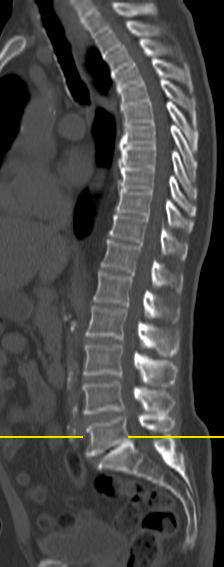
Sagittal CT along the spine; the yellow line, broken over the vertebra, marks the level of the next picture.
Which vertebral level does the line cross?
Level: L5.
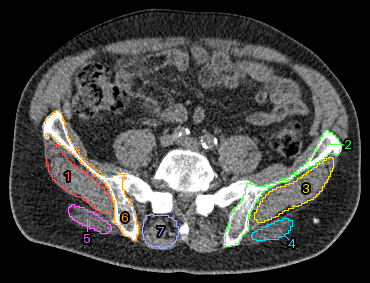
CT, axial slice, soft-tissue window.
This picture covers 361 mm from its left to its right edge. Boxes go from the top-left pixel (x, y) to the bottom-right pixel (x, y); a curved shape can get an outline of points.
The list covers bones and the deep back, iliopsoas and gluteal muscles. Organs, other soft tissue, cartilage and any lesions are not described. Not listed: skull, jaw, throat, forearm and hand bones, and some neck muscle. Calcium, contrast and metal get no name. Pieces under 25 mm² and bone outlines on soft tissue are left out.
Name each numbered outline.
1: right gluteus medius
2: left ilium
3: left gluteus medius
4: left gluteus maximus
5: right gluteus maximus
6: right ilium
7: right deep back muscles
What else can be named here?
L5 vertebra: (156, 150) to (216, 190) and (156, 203) to (171, 213) and (197, 204) to (205, 214)
Sacrum: (123, 174) to (170, 205) and (197, 181) to (245, 208)
Left deep back muscles: (191, 218) to (221, 250)
Left iliopsoas: (219, 137) to (316, 182)
Right psoas: (115, 130) to (155, 168)
Right iliacus: outline (77, 143) (81, 144) (85, 154) (91, 160) (116, 164) (121, 169) (114, 173) (106, 173) (95, 168) (80, 153)